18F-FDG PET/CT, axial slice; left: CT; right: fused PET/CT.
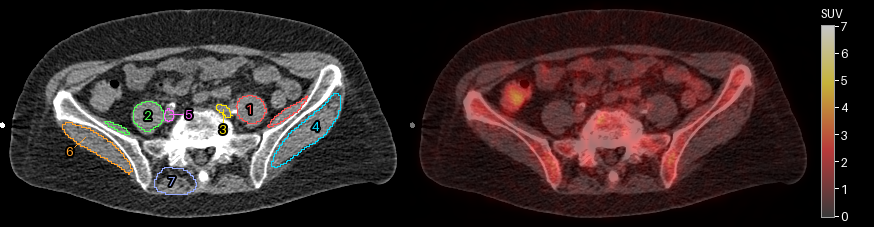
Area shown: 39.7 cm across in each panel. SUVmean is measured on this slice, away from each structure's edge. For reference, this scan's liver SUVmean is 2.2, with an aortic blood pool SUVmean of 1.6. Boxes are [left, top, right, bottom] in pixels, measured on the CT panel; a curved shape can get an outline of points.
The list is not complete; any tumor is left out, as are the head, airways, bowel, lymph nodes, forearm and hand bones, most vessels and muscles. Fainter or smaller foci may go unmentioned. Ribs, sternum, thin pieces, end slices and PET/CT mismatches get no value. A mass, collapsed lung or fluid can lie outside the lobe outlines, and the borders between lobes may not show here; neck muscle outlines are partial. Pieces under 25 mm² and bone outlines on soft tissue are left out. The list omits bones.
The slice passes through the pelvis.
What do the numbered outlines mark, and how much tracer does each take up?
1: left psoas and iliacus, SUVmean about 0.8
2: right psoas and iliacus, SUVmean about 0.7
3: left iliac vein
4: left gluteus medius, SUVmean about 0.7
5: right iliac vein
6: right gluteus medius, SUVmean about 0.7
7: right deep back muscles, SUVmean about 0.7
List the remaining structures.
Left iliac artery: [230, 102, 236, 112]
Right iliac artery: [167, 102, 173, 109]
Left deep back muscles: [210, 168, 247, 192]; SUVmean about 0.7